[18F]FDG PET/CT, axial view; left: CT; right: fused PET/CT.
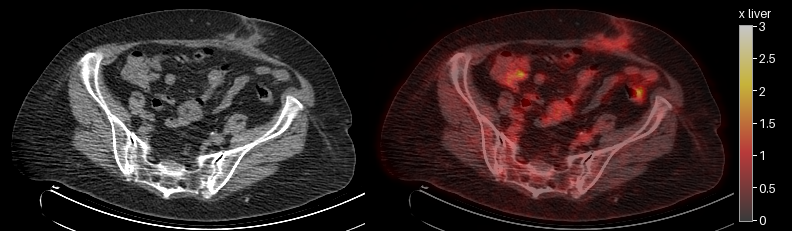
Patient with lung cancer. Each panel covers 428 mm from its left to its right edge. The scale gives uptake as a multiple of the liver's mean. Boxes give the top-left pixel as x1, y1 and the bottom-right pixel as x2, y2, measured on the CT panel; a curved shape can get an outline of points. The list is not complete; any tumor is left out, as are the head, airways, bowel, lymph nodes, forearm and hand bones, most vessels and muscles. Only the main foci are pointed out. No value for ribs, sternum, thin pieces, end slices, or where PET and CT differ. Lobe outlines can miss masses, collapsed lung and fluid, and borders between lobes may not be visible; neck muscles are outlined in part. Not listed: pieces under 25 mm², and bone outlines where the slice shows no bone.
The slice passes through the pelvis.
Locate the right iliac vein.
At x1=140 y1=112 x2=148 y2=119.
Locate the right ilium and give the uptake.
Outline 95,52 101,56 97,68 98,89 109,109 131,135 132,151 127,174 120,169 115,158 110,121 89,92 82,77 79,62 88,53; mean uptake 0.5 times the liver's.
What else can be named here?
Right iliac artery: x1=143 y1=109 x2=153 y2=113
Left iliopsoas: x1=225 y1=106 x2=282 y2=145; mean uptake 0.4 times the liver's
Right iliopsoas: outline 100,79 124,106 133,95 139,96 143,102 141,110 132,113 128,121 117,117 101,94; mean uptake 0.5 times the liver's
Sacrum: outline 132,136 146,146 145,159 149,163 161,164 170,170 195,171 199,168 200,156 217,154 213,169 208,174 207,184 199,188 197,193 174,191 166,198 154,186 136,181 135,174 130,171 134,144; mean uptake 0.6 times the liver's
Left ilium: outline 288,96 301,105 288,126 276,136 254,145 244,153 227,181 216,192 207,196 210,176 222,153 242,147 273,128 283,112; mean uptake 0.5 times the liver's
Left iliac artery: x1=223 y1=129 x2=227 y2=134
Left gluteus medius: outline 299,119 305,122 306,127 303,144 298,152 288,157 259,162 236,172 245,157 286,136; mean uptake 0.3 times the liver's
Right deep back muscles: x1=146 y1=186 x2=157 y2=192
Left iliac vein: x1=212 y1=134 x2=224 y2=144
Right gluteus medius: x1=68 y1=79 x2=111 y2=145; mean uptake 0.4 times the liver's
Right gluteus maximus: outline 77,128 87,131 100,143 123,177 110,173 76,146 73,131; mean uptake 0.3 times the liver's
Left gluteus maximus: x1=225 y1=165 x2=276 y2=194; mean uptake 0.3 times the liver's